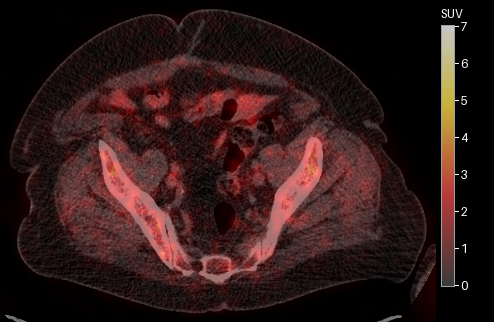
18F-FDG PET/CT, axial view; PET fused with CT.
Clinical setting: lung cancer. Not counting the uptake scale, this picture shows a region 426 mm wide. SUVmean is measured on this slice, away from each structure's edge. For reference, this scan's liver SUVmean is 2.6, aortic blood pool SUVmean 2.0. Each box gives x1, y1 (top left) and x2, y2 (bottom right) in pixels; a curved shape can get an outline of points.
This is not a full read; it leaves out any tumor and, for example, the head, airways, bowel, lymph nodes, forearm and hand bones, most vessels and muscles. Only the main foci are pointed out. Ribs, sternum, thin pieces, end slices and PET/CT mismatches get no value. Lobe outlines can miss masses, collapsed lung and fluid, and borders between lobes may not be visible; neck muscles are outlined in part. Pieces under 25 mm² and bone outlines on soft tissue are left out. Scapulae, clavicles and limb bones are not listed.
Pelvis.
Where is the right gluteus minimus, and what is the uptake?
Outline 89,147 96,153 102,181 121,203 124,212 112,209 89,186 83,170 83,153; SUVmean 1.0.
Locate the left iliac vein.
At x1=252 y1=171 x2=264 y2=186.
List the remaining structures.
Right gluteus maximus: x1=74 y1=227 x2=173 y2=281; SUVmean 0.6
Left hip bone: outline 315,136 322,142 320,177 283,222 274,249 264,258 263,241 266,240 276,192 303,161 307,142; SUVmean 2.1
Left gluteus minimus: outline 334,139 344,143 341,172 321,195 306,201 322,178 326,147; SUVmean 0.9
Left iliopsoas: x1=259 y1=120 x2=324 y2=182; SUVmean 1.0
Right iliopsoas: x1=105 y1=134 x2=165 y2=190; SUVmean 0.8
Left iliac artery: x1=251 y1=159 x2=259 y2=167
Right iliac artery: x1=169 y1=162 x2=179 y2=172
Left gluteus maximus: outline 359,214 370,217 373,228 370,238 306,256 273,275 263,273 263,268 277,254 303,234; SUVmean 0.6
Right gluteus medius: x1=60 y1=159 x2=139 y2=238; SUVmean 0.9
Sacrum: x1=198 y1=242 x2=262 y2=283 and outline 166,218 173,225 177,244 188,259 191,274 184,275 174,266 174,252 170,247; SUVmean 1.4
Right iliac vein: x1=165 y1=174 x2=176 y2=187
Right hip bone: outline 100,141 113,150 126,177 153,199 165,218 163,223 171,255 168,261 161,260 131,213 107,188 98,149; SUVmean 2.1
Left gluteus medius: x1=294 y1=140 x2=375 y2=229; SUVmean 0.9